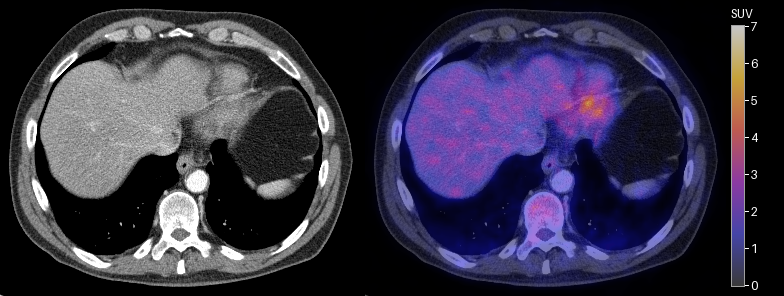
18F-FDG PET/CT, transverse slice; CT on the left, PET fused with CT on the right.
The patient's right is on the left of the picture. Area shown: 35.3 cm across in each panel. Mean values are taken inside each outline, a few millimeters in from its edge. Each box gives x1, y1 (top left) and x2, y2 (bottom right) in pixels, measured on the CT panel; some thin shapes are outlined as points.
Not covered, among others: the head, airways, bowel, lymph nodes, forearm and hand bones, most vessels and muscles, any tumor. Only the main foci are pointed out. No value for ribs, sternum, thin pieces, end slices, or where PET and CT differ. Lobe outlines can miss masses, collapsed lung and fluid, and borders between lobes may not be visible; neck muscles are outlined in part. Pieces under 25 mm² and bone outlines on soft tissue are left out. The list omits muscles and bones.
Lower chest and upper abdomen.
Liver x1=40 y1=53 x2=206 y2=197: SUVmean about 2.0. The left lower lobe is at x1=206 y1=140 x2=320 y2=250, SUVmean about 0.6. Right lower lobe, x1=35 y1=137 x2=177 y2=254, SUVmean about 0.6. Right middle lobe at x1=73 y1=43 x2=112 y2=65. Spleen: x1=257 y1=180 x2=289 y2=197. The right ventricle is at x1=223 y1=70 x2=242 y2=86. Aorta x1=186 y1=169 x2=208 y2=191: SUVmean about 1.5. Inferior vena cava, x1=150 y1=135 x2=177 y2=154, SUVmean about 1.6.